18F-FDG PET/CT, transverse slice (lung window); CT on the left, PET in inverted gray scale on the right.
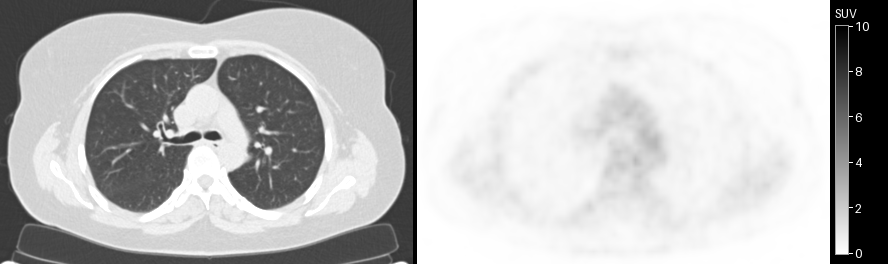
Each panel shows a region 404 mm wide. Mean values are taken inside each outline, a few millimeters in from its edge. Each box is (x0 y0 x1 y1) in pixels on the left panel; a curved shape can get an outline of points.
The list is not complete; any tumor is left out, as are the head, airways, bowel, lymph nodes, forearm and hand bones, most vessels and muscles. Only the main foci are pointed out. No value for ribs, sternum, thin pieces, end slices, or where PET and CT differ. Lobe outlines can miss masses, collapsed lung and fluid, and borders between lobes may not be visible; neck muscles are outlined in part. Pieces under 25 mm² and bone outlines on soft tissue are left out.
Thoracic level.
[{"structure": "right lower lobe", "location": "outline 191,147 180,185 155,208 130,211 105,197 166,169", "uptake": "SUVmean about 0.4"}, {"structure": "left upper lobe", "location": "(218 55 324 208)", "uptake": "SUVmean about 0.4"}, {"structure": "right upper lobe", "location": "(85 58 217 195)", "uptake": "SUVmean about 0.4"}, {"structure": "aorta", "location": "(187 84 218 115) and (218 143 246 168)", "uptake": "SUVmean about 1.7"}, {"structure": "pulmonary artery", "location": "(218 103 244 140)", "uptake": "SUVmean about 1.8"}, {"structure": "left deep back muscles", "location": "(211 196 240 220)", "uptake": "SUVmean about 0.8"}, {"structure": "right deep back muscles", "location": "(173 196 201 219)", "uptake": "SUVmean about 0.8"}, {"structure": "left scapula", "location": "(307 176 355 214)"}, {"structure": "right scapula", "location": "(50 161 90 206)"}, {"structure": "sternum", "location": "(188 46 216 56)"}, {"structure": "vertebrae (parts of two levels)", "location": "(190 147 215 162) and outline 214,158 218,164 217,180 229,193 233,203 227,202 221,192 211,191 214,178 207,172 202,172 195,178 201,189 187,189 193,182 190,163 192,171 198,172 202,167 212,164 and (193 190 210 208) and (176 193 187 206)"}, {"structure": "right ribs", "location": "(91 56 137 100) and (79 146 86 172) and outline 185,171 190,180 173,207 152,219 139,221 138,218 157,209 172,195 182,183 and (90 187 109 211)"}, {"structure": "left ribs", "location": "(273 58 314 94) and (325 130 330 159) and outline 223,169 229,183 241,197 258,209 278,213 277,217 267,219 239,207 221,181 220,174 and (304 178 320 203)"}]